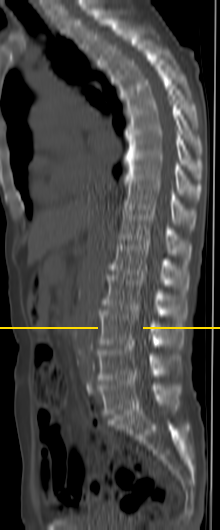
The yellow line on this side view shows where the following axial slice lies.
The line crosses the L3 vertebral body.
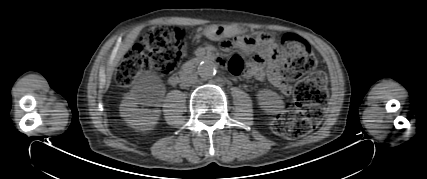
CT, axial slice, soft-tissue window.
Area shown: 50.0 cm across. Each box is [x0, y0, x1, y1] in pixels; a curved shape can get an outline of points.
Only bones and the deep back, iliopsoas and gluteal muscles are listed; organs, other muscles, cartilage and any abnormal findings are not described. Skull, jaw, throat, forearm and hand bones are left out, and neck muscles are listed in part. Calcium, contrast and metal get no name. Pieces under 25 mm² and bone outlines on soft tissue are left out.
L3 vertebra at outline 204,85 217,86 225,97 229,118 249,128 247,130 237,125 225,124 221,128 216,127 211,133 212,154 206,129 192,130 182,127 191,116 192,93. Left deep back muscles at [215, 130, 265, 160]. Right deep back muscles at [155, 135, 207, 162]. Left psoas: [232, 89, 252, 122]. The right psoas is at [163, 91, 185, 126].